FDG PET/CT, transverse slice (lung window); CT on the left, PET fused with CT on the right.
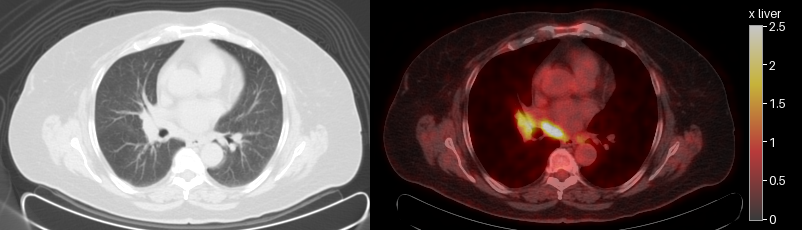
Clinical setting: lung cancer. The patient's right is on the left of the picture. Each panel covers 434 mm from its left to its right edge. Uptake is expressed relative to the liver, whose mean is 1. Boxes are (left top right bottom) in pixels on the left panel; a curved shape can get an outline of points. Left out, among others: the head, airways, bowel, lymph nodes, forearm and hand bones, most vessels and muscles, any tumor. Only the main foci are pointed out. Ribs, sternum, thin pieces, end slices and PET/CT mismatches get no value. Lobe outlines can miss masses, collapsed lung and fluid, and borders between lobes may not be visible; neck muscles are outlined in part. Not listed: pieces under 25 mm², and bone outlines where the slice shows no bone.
Chest.
Anatomy and uptake:
Lower lobe of the left lung: (207 119 281 186) and (214 127 227 132); about 0.2 x liver
Lower lobe of the right lung: (97 128 184 186); about 0.3 x liver
Middle lobe of the right lung: (95 60 166 132); about 0.3 x liver
Upper lobe of the left lung: (211 40 283 132); about 0.2 x liver
Upper lobe of the right lung: outline 180,40 183,42 169,58 154,60 137,72 112,73 103,80 107,70 123,56
Left atrium: (177 102 211 128)
Right atrium: (159 67 170 85)
Aorta: (167 69 198 95) and (200 143 222 165); about 0.7 x liver
Right ventricular outflow tract where it becomes the main pulmonary artery: (194 52 225 90); about 0.6 x liver
Left paraspinal muscles: (190 187 221 201); about 0.4 x liver
Right paraspinal muscles: (153 187 182 201); about 0.5 x liver
Left scapula: (276 142 304 179)
Right scapula: (71 138 100 181)
Sternum: (177 25 206 36)
Vertebrae (parts of three levels): (175 150 200 172) and (193 177 200 180) and (172 179 201 189) and (184 190 188 198)
Right ribs: (92 69 102 91) and (89 121 99 156) and (111 176 138 193)
Left ribs: (277 74 285 95) and (277 122 288 151) and (242 169 269 192)
Increased uptake in the chest, right of the midline covers (143 112 192 140) (peak above the display maximum of 2.5 x liver).